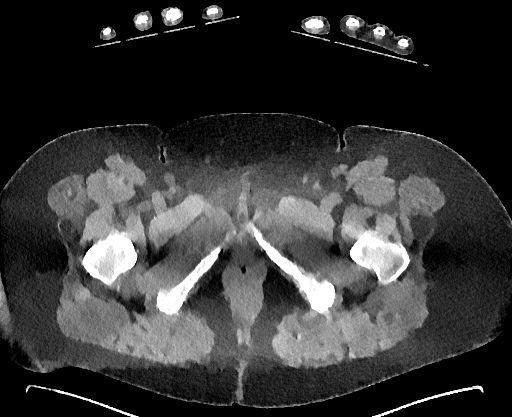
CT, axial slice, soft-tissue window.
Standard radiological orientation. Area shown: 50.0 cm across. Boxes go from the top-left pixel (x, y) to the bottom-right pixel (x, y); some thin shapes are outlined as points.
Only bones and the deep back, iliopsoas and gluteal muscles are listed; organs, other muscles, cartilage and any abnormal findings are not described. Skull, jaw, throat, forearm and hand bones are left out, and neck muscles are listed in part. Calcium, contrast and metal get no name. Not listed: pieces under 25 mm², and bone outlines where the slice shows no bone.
Pelvic level.
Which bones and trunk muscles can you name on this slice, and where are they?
The left inferior pubic (ischiopubic) ramus and ischium are at outline (255, 232) (307, 279) (331, 283) (334, 301) (326, 310) (313, 310) (307, 295) (259, 245). The right inferior pubic (ischiopubic) ramus and ischium are at outline (213, 249) (218, 249) (214, 261) (191, 286) (177, 311) (169, 316) (159, 310) (159, 292) (168, 291) (182, 282). The left femur is at (350, 232) to (409, 284). Right femur at (83, 232) to (135, 284). Left gluteus maximus: (277, 277) to (422, 363). The right gluteus maximus is at (64, 281) to (208, 360). The left iliopsoas is at (345, 207) to (365, 229). Right iliopsoas: (129, 218) to (139, 236).